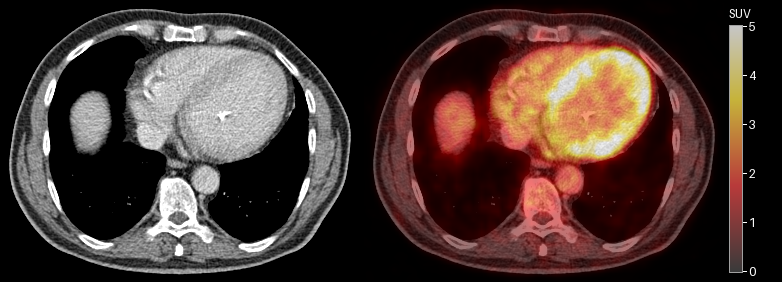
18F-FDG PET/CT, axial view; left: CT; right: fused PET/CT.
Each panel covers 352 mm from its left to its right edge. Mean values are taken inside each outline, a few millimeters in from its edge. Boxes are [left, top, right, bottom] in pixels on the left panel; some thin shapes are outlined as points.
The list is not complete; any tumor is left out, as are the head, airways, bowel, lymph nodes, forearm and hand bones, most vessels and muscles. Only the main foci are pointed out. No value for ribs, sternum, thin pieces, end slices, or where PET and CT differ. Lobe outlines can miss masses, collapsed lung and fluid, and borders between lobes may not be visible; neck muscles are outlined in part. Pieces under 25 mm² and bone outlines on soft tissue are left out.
Level of the lung bases and upper abdomen.
The liver is at [73, 94, 106, 144]. The left lower lobe is at [210, 107, 308, 240], SUVmean about 0.5. The right lower lobe is at [48, 84, 164, 238], SUVmean about 0.5. Right middle lobe, [58, 37, 144, 89], SUVmean about 0.2. Left upper lobe at [295, 80, 306, 107]. Myocardium outline 250,51 271,57 283,71 288,88 286,107 280,123 260,146 240,158 216,158 205,147 224,148 240,144 269,118 278,96 275,73 258,59 242,64 211,98 195,108 191,127 185,123 185,102 222,65: SUVmean about 4.3. The left atrium is at [193, 133, 204, 146]. Right atrium, [128, 77, 178, 143], SUVmean about 2.6. The left ventricle is at [192, 60, 277, 147], SUVmean about 2.7. Right ventricle, [155, 45, 249, 104], SUVmean about 2.9. The aorta is at [192, 165, 220, 193], SUVmean about 2.1. The inferior vena cava is at [136, 127, 166, 149]. The left deep back muscles are at [184, 236, 229, 258], SUVmean about 0.8. Right deep back muscles [122, 236, 172, 256]: SUVmean about 0.6. Sternum: [167, 27, 197, 40]. Vertebrae (parts of two levels) [145, 179, 212, 241] and [175, 244, 181, 255]: SUVmean about 1.9. Right ribs: [67, 42, 90, 59] and [45, 80, 55, 104] and [44, 133, 49, 155] and [48, 182, 60, 210] and [81, 236, 112, 247]. Left ribs: [276, 51, 297, 75] and [305, 91, 314, 112] and [309, 130, 314, 152] and [296, 179, 308, 207] and [239, 237, 274, 250].